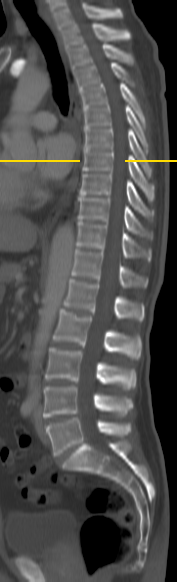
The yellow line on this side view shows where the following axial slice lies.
The line runs through the body of T8.
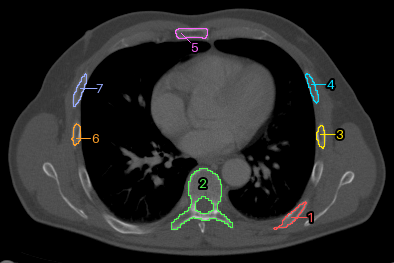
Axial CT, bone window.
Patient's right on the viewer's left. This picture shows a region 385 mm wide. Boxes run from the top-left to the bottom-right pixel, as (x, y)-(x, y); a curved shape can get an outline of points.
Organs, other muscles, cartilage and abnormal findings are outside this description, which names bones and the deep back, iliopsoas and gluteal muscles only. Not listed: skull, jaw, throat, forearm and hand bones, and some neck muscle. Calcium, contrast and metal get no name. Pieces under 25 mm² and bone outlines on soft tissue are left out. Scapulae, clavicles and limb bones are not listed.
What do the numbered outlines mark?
1: left rib 8
2: T8
3: left rib 6
4: left rib 5
5: sternum
6: right rib 6
7: right rib 5
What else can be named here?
Part of T7: (199, 222)-(204, 232)
Left rib 4: (260, 32)-(274, 41)
Left rib 7: (311, 162)-(321, 184)
Right rib 4: (113, 39)-(127, 50)
Right rib 7: (79, 167)-(90, 196)
Right rib 8: outline (105, 214) (117, 221) (150, 232) (119, 232) (108, 223)
Left paraspinal muscles: (207, 222)-(244, 241)
Right paraspinal muscles: (164, 222)-(198, 241)